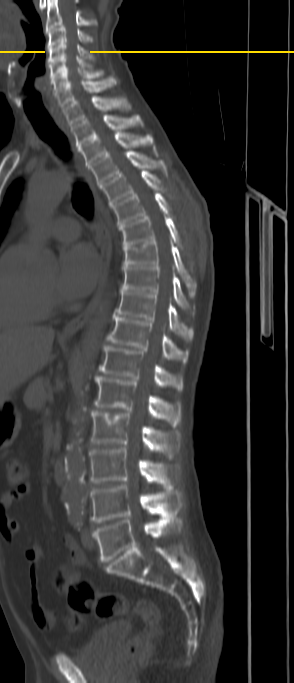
The yellow line on this side view shows where the following axial slice lies.
The slice is at C4.
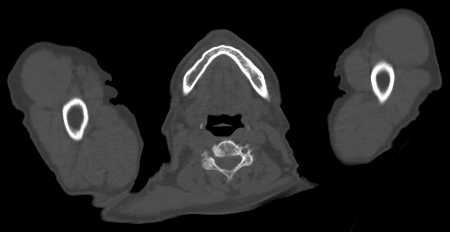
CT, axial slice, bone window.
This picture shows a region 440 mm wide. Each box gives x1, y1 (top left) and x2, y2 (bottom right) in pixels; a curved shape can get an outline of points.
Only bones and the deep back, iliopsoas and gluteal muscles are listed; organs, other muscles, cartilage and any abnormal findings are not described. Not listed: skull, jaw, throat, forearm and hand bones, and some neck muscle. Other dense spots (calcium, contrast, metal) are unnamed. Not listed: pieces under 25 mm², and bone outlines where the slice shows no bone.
C4 vertebra at x1=203 y1=140 x2=252 y2=179. Part of C5 at x1=202 y1=153 x2=213 y2=162. Left humerus: x1=371 y1=58 x2=394 y2=103. Right humerus: x1=62 y1=96 x2=88 y2=141.